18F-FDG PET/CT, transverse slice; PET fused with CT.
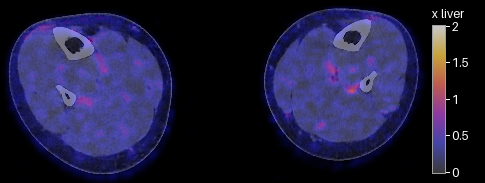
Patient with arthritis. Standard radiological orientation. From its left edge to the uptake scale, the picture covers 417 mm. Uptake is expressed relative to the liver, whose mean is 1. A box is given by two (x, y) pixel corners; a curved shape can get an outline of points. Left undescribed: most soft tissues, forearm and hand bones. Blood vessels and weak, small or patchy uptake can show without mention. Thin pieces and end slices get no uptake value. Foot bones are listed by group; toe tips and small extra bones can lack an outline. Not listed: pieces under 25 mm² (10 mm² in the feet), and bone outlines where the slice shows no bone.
The slice passes through the lower legs.
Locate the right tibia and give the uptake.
At (53, 26)-(94, 60); about 0.1 x liver.
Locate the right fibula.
At (56, 84)-(75, 106).
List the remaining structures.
Left fibula: (360, 71)-(376, 93)
Left tibia: (334, 18)-(370, 51); about 0.1 x liver